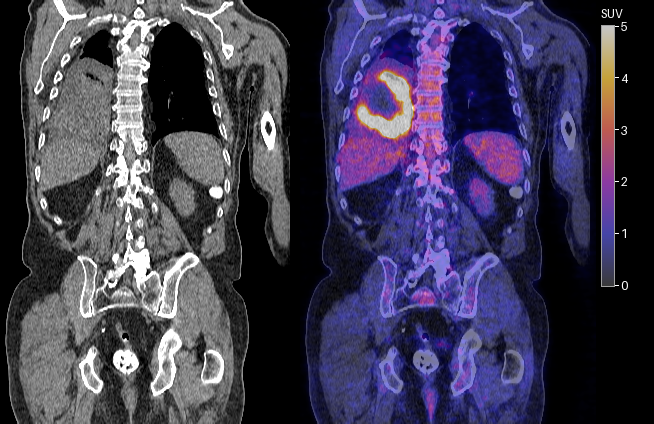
18F-FDG PET/CT, coronal reformat; left: CT; right: fused PET/CT.
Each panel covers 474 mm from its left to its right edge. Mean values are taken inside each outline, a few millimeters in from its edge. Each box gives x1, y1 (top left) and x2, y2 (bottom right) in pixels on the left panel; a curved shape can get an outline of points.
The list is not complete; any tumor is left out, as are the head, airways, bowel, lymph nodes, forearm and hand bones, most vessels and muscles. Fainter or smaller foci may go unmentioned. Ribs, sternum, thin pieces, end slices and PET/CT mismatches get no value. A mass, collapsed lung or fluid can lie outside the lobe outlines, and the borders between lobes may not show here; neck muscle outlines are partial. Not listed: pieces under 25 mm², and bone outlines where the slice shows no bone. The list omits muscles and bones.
The plane lies in the back part of the trunk.
Left kidney x1=169 y1=178 x2=194 y2=215: SUVmean 1.6, below the liver. Liver, x1=41 y1=139 x2=98 y2=188, SUVmean 1.9. Left lower lobe, x1=148 y1=30 x2=217 y2=143, SUVmean 0.5, well below the liver. Right lower lobe at x1=79 y1=49 x2=111 y2=67. Left upper lobe x1=164 y1=24 x2=202 y2=67: SUVmean 0.4, well below the liver. Right upper lobe: x1=78 y1=32 x2=107 y2=52. The spleen is at x1=164 y1=131 x2=223 y2=185, SUVmean 2.0, similar to the liver.
Increased uptake in the chest, right of the midline covers x1=54 y1=69 x2=114 y2=138 (peak above SUV 5, the top of the scale).